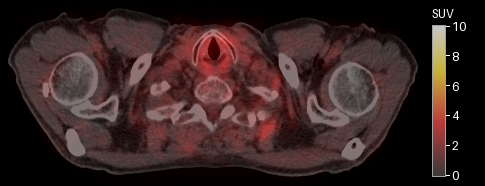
FDG PET/CT, axial view; fused image.
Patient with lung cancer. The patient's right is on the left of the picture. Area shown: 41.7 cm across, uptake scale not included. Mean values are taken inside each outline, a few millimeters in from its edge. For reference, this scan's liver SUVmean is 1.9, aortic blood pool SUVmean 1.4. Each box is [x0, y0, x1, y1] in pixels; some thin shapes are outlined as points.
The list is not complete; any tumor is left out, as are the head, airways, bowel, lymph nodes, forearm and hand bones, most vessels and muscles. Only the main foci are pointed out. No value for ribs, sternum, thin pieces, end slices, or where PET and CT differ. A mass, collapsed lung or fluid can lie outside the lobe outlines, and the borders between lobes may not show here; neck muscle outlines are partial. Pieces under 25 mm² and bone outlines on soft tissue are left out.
The slice passes through the thoracic inlet.
On this slice:
- Left deep back muscles: [219, 125, 249, 151]; SUVmean about 1.2
- Right deep back muscles: [173, 123, 206, 150]; SUVmean about 1.3
- Left clavicle: [278, 53, 298, 91]; SUVmean about 0.5
- Right clavicle: [129, 52, 151, 85]; SUVmean about 0.8
- Left humerus: [328, 62, 378, 118]; SUVmean about 0.3
- Right humerus: [42, 52, 97, 107]; SUVmean about 0.4
- Left scapula: [307, 95, 353, 125] and [342, 138, 365, 159]; SUVmean about 0.5
- Right scapula: [69, 95, 117, 120] and [65, 129, 84, 155]; SUVmean about 0.5
- Vertebrae (parts of two levels): [195, 77, 232, 102] and [173, 105, 210, 127] and [221, 106, 234, 116] and [231, 112, 254, 127]; SUVmean about 1.4
- Right ribs: [151, 81, 169, 94] and [147, 102, 184, 119]
- Left ribs: [253, 88, 277, 100] and [250, 111, 266, 119]
Focal uptake in the lower neck, near the midline, at [216, 35, 236, 72]: peak SUV 3.6 in this picture. A focus of increased uptake lies in the lower neck, near the midline, at [198, 37, 214, 74]; peak SUV 3.5 in this picture. There is a focus of increased uptake in the lower neck, left of the midline (peak SUV 3.4 in this picture), at [260, 122, 273, 137].